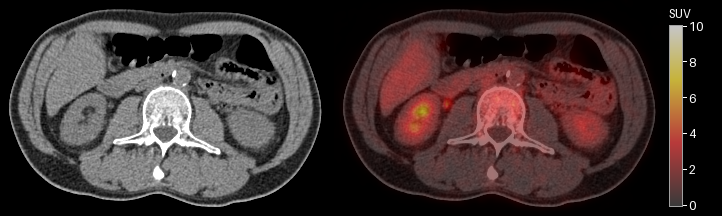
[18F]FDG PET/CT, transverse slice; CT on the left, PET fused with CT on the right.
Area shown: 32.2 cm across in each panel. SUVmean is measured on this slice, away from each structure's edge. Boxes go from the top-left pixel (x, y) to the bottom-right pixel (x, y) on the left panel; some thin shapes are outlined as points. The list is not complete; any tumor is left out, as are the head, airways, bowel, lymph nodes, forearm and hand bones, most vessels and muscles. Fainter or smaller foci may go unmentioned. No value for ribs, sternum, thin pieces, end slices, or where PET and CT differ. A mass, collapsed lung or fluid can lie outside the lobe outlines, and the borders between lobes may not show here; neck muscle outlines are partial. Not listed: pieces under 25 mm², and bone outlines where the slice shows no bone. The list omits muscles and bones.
Abdomen.
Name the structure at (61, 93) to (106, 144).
Right kidney, SUVmean about 2.9.
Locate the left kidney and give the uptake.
At (229, 111) to (274, 146); SUVmean about 2.5.
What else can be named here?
Liver: (46, 34) to (105, 115); SUVmean about 2.2
Inferior vena cava: (136, 77) to (160, 89)
Aorta: (172, 67) to (189, 86); SUVmean about 1.8
Increased uptake in or close to the right kidney lies at (75, 102) to (96, 132); peak SUV 7.0 in this picture.